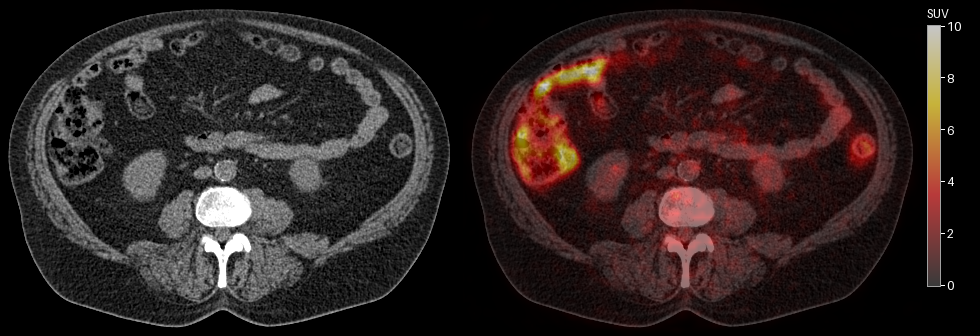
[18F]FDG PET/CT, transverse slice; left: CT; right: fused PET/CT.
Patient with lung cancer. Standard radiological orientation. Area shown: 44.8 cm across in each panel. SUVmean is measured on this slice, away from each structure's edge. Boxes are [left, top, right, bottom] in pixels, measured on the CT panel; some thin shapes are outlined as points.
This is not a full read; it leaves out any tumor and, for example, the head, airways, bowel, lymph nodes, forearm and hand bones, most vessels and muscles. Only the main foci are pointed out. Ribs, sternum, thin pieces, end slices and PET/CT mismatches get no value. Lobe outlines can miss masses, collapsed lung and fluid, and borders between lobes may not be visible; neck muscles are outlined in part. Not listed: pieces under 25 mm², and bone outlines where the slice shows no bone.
The slice passes through the abdomen.
On this slice:
Left kidney: [289, 159, 320, 191]
Right kidney: [123, 150, 165, 198]
Aorta: [214, 159, 236, 180]; SUVmean 1.9
Inferior vena cava: [194, 165, 211, 178]
Left deep back muscles: [231, 247, 297, 298]; SUVmean 0.9
Right deep back muscles: [144, 252, 216, 297]; SUVmean 0.8
Left psoas: [252, 190, 290, 232]; SUVmean 1.3
Right psoas: [160, 192, 193, 235]; SUVmean 1.0
Vertebrae (parts of two levels): [195, 187, 250, 226] and [234, 235, 250, 251] and outline 234,239 242,248 231,252 226,258 225,285 220,286 220,262 213,251 204,249 204,245 207,241 213,241 223,250 227,242; SUVmean 2.4
There is also increased uptake at [50, 122, 115, 180], [70, 58, 144, 129] and [397, 141, 407, 153] (brightest of these: peak above SUV 10, the top of the scale), outside the named organs.